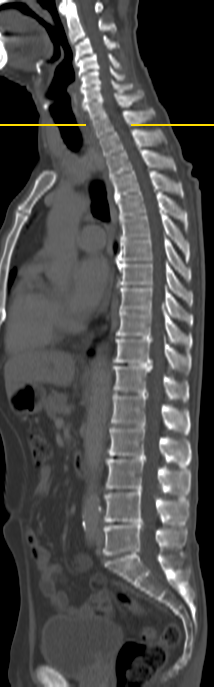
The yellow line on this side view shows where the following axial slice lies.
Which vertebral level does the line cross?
The line crosses the T1 vertebral body.
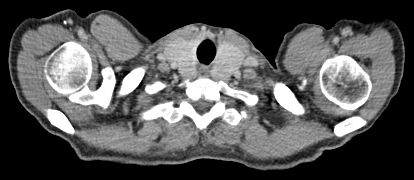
Axial CT, soft-tissue window.
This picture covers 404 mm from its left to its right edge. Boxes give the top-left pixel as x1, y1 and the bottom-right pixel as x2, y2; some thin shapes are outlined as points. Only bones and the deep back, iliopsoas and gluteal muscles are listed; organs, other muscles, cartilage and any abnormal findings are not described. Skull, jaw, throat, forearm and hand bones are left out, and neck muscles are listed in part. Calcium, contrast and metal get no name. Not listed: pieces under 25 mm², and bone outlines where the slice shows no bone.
T1 vertebra at x1=186 y1=78 x2=219 y2=99 and outline 220,103 223,104 222,112 201,130 184,112 185,109 192,108 198,115 203,115 215,106 218,108. The part of T2 is at x1=166 y1=103 x2=191 y2=122 and x1=224 y1=109 x2=239 y2=123. The left 1st rib is at x1=226 y1=89 x2=257 y2=104. Left 2nd rib at x1=238 y1=112 x2=246 y2=117. The right 1st rib is at x1=146 y1=83 x2=163 y2=93. The right 2nd rib is at x1=144 y1=102 x2=173 y2=118. Left clavicle: x1=274 y1=83 x2=307 y2=114. Right clavicle at x1=120 y1=67 x2=144 y2=94. The left humerus is at x1=320 y1=55 x2=371 y2=110. Right humerus at x1=45 y1=42 x2=91 y2=95. Left scapula: x1=335 y1=116 x2=364 y2=136. The right scapula is at x1=67 y1=69 x2=114 y2=108 and x1=46 y1=109 x2=73 y2=133. Left deep back muscles: x1=207 y1=121 x2=236 y2=143. Right deep back muscles at x1=167 y1=120 x2=194 y2=143.